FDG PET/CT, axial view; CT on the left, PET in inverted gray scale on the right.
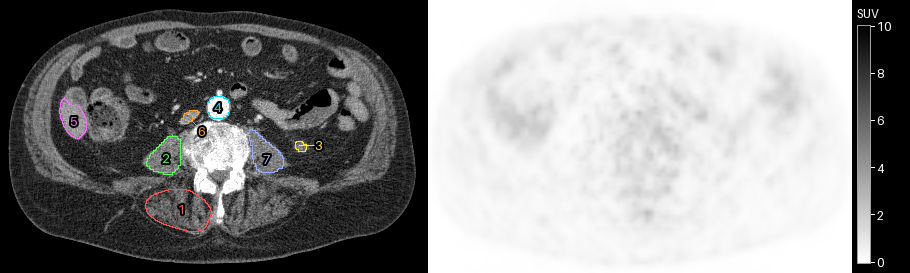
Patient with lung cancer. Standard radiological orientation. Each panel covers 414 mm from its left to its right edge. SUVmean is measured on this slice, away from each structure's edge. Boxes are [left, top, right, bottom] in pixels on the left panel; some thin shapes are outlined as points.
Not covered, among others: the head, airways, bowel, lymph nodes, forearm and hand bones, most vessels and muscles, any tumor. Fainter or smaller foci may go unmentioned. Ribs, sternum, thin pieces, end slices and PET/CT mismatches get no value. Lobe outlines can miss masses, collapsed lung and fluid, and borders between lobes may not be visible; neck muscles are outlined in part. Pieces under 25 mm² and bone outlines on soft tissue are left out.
Abdominal level.
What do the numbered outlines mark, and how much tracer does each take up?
1: right paraspinal muscles, mean SUV 0.6
2: right psoas muscle, mean SUV 0.6
3: left kidney
4: aorta, mean SUV 1.3
5: liver, mean SUV 1.5
6: IVC
7: left psoas muscle, mean SUV 0.8
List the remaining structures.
Left paraspinal muscles: [227, 186, 288, 232]; mean SUV 0.6
Vertebrae (parts of two levels): [193, 122, 249, 189] and [209, 166, 220, 169] and [193, 169, 206, 189] and [199, 179, 214, 192] and [223, 179, 237, 192] and [218, 199, 223, 215]; mean SUV 1.4